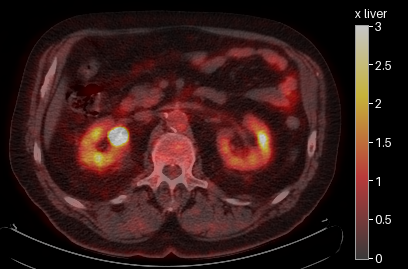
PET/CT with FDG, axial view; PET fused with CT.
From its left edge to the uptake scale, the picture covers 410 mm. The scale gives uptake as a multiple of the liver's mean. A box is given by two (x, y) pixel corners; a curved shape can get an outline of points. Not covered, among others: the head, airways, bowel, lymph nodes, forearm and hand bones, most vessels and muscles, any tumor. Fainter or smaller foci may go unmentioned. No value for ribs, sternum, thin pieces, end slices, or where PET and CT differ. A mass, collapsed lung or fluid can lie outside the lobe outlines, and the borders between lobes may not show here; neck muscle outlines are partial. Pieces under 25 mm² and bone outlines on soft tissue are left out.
Abdominal level.
| Structure | Location | Uptake |
|---|---|---|
| left kidney | (217, 115)-(271, 170) | about 1.5 x liver |
| right kidney | (78, 117)-(128, 166) | about 1.9 x liver |
| liver | (44, 79)-(66, 146) | - |
| pancreas | (132, 84)-(163, 106) | about 0.5 x liver |
| aorta | (165, 110)-(187, 129) | about 0.8 x liver |
| IVC | (135, 111)-(149, 119) | - |
| left paraspinal muscles | (178, 192)-(246, 236) | about 0.3 x liver |
| right paraspinal muscles | (100, 193)-(165, 237) | about 0.3 x liver |
| vertebra | (137, 133)-(207, 191) | about 0.9 x liver |
| right ribs | (34, 143)-(39, 162) and (111, 195)-(125, 202) and (65, 197)-(83, 208) | - |
| left ribs | (308, 135)-(315, 156) and (273, 191)-(287, 203) and (225, 199)-(249, 205) | - |
On PET there is increased uptake at (258, 132)-(267, 149), in or next to the left kidney (peak above the display maximum of 3 x liver). Increased uptake in or close to the right kidney lies at (93, 130)-(98, 136), (94, 153)-(102, 164) and (108, 127)-(128, 145); brightest of these: peak above the display maximum of 3 x liver.